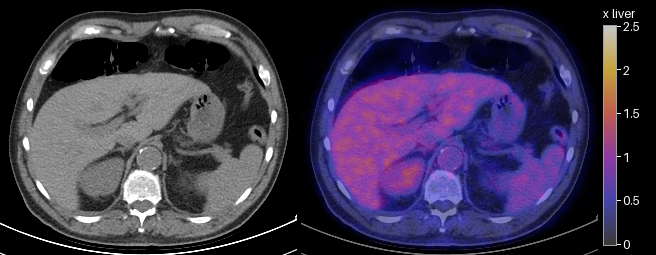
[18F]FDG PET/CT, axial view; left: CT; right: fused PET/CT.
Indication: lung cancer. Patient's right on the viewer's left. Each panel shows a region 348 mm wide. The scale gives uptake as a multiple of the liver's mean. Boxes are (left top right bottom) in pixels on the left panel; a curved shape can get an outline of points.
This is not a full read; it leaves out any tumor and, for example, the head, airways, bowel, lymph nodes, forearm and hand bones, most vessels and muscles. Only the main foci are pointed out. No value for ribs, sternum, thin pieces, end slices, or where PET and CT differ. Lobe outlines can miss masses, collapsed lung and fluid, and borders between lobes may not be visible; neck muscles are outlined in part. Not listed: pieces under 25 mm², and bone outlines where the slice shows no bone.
The slice passes through the abdomen.
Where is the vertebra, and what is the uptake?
At (124 171 160 203) and (131 209 154 222); about 0.5 x liver.
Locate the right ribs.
At (27 99 31 110) and (23 137 28 149) and (36 181 48 198) and (75 216 99 222).
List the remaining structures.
Left paraspinal muscles: (146 216 195 235); about 0.3 x liver
Left ribs: (272 111 276 122) and (266 148 272 160) and (236 188 250 203) and (188 217 210 222)
Stomach with its contents: (187 91 225 141); about 0.6 x liver
Left adrenal: (169 155 175 164)
Portal or splenic vein: outline 118,117 124,119 116,127 104,128 103,130 98,131 86,130 86,128 104,126 and (202 150 215 154)
Pancreas: (213 146 230 162)
Spleen: (196 144 262 210); about 0.8 x liver
Aorta: (136 146 161 169); about 0.7 x liver
Liver: (30 72 200 209) and (196 80 204 84); here 1.0 times the whole liver's mean
IVC: (117 135 135 146)
Right paraspinal muscles: (91 216 137 233); about 0.3 x liver
Right adrenal: (113 147 129 153)
Right kidney: (79 158 122 195); about 1.1 x liver